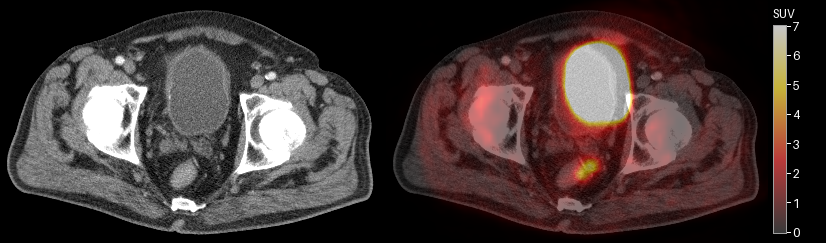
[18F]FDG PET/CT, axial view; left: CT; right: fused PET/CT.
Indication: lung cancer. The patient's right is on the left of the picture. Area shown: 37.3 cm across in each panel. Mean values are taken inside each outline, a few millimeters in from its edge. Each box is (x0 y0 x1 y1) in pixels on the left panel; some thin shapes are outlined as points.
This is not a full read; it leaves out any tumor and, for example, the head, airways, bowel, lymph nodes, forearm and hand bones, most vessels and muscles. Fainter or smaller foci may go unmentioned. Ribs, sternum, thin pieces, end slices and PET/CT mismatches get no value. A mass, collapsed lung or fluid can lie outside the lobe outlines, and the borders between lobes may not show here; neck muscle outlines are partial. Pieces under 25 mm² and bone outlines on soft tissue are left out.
The slice passes through the pelvis.
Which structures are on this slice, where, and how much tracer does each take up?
Bladder, (165 46 229 134), peak above the display maximum of SUV 7. Left external iliac or femoral artery at (265 71 275 79). Right external iliac or femoral artery: (115 56 123 64). The left external iliac or femoral vein is at (250 74 264 87). The right external iliac or femoral vein is at (124 60 135 73). Left gluteus maximus, (207 173 352 221), mean SUV 0.7. The right gluteus maximus is at outline 33,147 61,165 123,180 151,197 157,203 158,212 152,216 144,215 95,193 28,181 22,173 22,165, mean SUV 0.6. Left gluteus medius (312 125 349 178): mean SUV 0.6. The right gluteus medius is at (33 91 63 159), mean SUV 0.9. Left gluteus minimus, (298 113 331 164), mean SUV 0.8. Right gluteus minimus (58 91 89 152): mean SUV 0.7. Left iliopsoas muscle (265 76 311 98): mean SUV 0.5. Right iliopsoas muscle (79 54 124 84): mean SUV 1.0. The left pelvic bone around the acetabulum is at (235 93 289 175), mean SUV 0.9. The right iliac bone and acetabulum are at (87 83 146 164), mean SUV 0.8. The coccyx or lowest sacrum is at (172 197 201 210). The left femur is at (259 109 305 152), mean SUV 0.6. Right femur (81 96 122 132): mean SUV 1.4.
On PET there is increased uptake at (177 41 245 125), in or next to the bladder (peak above the display maximum of SUV 7).
There is also increased uptake at (192 161 209 177) (SUV up to 5.8 here), outside the named organs.